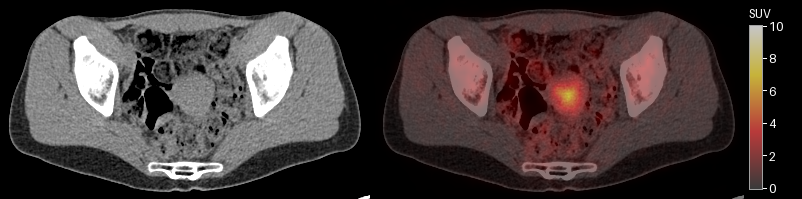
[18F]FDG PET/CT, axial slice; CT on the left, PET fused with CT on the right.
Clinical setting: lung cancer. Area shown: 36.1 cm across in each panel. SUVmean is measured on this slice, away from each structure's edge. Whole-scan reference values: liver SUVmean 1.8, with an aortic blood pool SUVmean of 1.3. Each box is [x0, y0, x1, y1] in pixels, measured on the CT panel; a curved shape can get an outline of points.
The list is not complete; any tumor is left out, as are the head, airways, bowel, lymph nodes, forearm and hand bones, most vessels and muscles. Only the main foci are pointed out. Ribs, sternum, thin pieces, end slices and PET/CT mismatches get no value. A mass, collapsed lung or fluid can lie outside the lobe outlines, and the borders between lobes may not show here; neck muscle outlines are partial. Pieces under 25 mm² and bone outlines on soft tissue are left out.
Pelvis.
Anatomy and uptake:
Left external iliac or femoral artery: [231, 35, 239, 47]
Right external iliac artery: [125, 43, 132, 51]
Left external iliac or femoral vein: [228, 46, 239, 64]
Right external iliac vein: [126, 52, 133, 67]
Left gluteus maximus: outline 339,97 335,127 326,136 280,142 241,164 233,164 234,152 265,129 282,121 309,117; SUVmean 0.4
Right gluteus maximus: outline 29,103 53,117 81,121 118,135 135,149 144,162 144,170 112,151 92,145 43,141 31,127; SUVmean 0.4
Left gluteus medius: [280, 34, 339, 120]; SUVmean 0.6
Right gluteus medius: [28, 45, 68, 117]; SUVmean 0.6
Left gluteus minimus: outline 297,35 304,37 302,50 306,57 306,80 292,104 280,107 290,90 296,67; SUVmean 0.6
Right gluteus minimus: [53, 38, 85, 104]; SUVmean 0.7
Left iliopsoas: [240, 15, 292, 56]; SUVmean 0.7
Right iliopsoas: [66, 20, 124, 62]; SUVmean 0.7
Left ilium and acetabulum: [246, 35, 292, 116]; SUVmean 1.6
Right ilium and acetabulum: [74, 37, 118, 116]; SUVmean 1.5
Sacrum: [148, 162, 221, 179]; SUVmean 0.8
There is increased uptake outside the named organs at [182, 86, 203, 106] (peak SUV 7.1 in this picture).